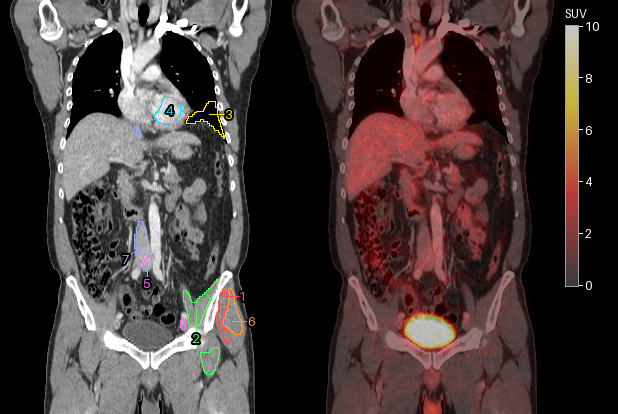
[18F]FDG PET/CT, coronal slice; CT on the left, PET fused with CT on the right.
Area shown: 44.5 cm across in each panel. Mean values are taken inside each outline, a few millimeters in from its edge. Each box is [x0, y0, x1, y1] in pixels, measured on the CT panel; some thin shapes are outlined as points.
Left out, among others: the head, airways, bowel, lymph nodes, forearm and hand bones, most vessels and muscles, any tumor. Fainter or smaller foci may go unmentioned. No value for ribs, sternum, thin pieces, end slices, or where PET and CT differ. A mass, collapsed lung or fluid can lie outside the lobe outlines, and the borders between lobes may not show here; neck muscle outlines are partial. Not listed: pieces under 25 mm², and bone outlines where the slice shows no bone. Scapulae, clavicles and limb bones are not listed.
The plane lies in the middle of the trunk.
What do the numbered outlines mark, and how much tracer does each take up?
1: left gluteus minimus, SUVmean 0.8
2: left iliopsoas, SUVmean 0.8
3: left lower lobe, SUVmean 0.4
4: left ventricle, SUVmean 2.2
5: left iliac or femoral vein
6: left gluteus medius, SUVmean 0.7
7: inferior vena cava, SUVmean 1.7
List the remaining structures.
Liver: [63, 112, 151, 199] and [154, 131, 198, 147]; SUVmean 2.6
Right lower lobe: outline 78,101 105,103 111,107 116,107 119,115 113,115 105,111 91,111 74,124 67,136 71,107 73,103; SUVmean 0.6
Right middle lobe: [73, 82, 119, 106]; SUVmean 0.6
Left upper lobe: [161, 32, 215, 110]; SUVmean 0.5
Right upper lobe: [73, 32, 121, 85]; SUVmean 0.4
Pancreas: [163, 167, 180, 183] and [123, 178, 132, 196]; SUVmean 2.1
Stomach: [166, 142, 192, 160]; SUVmean 1.8
Myocardium: outline 166,92 177,92 184,97 189,107 189,113 184,123 173,130 159,130 152,125 152,118 163,126 173,124 183,111 178,99 164,95; SUVmean 1.9
Left atrium: [150, 94, 163, 113]
Right atrium: [117, 88, 147, 125]; SUVmean 1.9
Aorta: [148, 200, 160, 250] and [133, 41, 159, 72]; SUVmean 1.9
Left iliac or femoral artery: [152, 249, 163, 280] and [181, 311, 186, 317]; SUVmean 1.9
Right iliac or femoral artery: [132, 268, 139, 278] and [115, 313, 121, 317]
Right iliac or femoral vein: [134, 255, 144, 267] and [113, 318, 119, 329]; SUVmean 1.9
Portal and splenic vein: [108, 157, 122, 162] and [160, 169, 168, 173]
Pulmonary artery: [139, 66, 160, 80]; SUVmean 2.1
Right gluteus medius: [59, 302, 69, 334]
Right gluteus minimus: [70, 290, 81, 329]; SUVmean 0.8
Right iliopsoas: [82, 290, 113, 331] and [80, 350, 98, 374]; SUVmean 0.8
Left hip bone: outline 189,328 198,330 195,347 177,349 161,361 156,368 152,368 150,352 155,352 159,348 165,347 and outline 225,270 231,272 231,276 220,288 212,327 208,331 204,331 203,324 207,309 211,298 218,289 220,277; SUVmean 1.2
Right hip bone: outline 106,330 113,333 115,337 125,339 139,350 147,352 146,368 143,368 127,351 105,346 103,333 and outline 68,275 72,275 75,279 81,297 93,318 94,329 87,329 85,317 79,308 75,290 68,286 66,280; SUVmean 1.3
Right ribs: [103, 28, 111, 33] and [85, 39, 91, 46] and [73, 58, 77, 65] and [68, 73, 72, 80] and [66, 88, 70, 95] and [67, 101, 72, 110] and [64, 118, 69, 126] and [60, 139, 64, 149] and [57, 163, 61, 173] and [59, 189, 62, 198]
Left ribs: [172, 28, 183, 35] and [194, 43, 200, 50] and [207, 58, 212, 63] and [213, 71, 217, 80] and [214, 86, 219, 93] and [218, 103, 222, 110] and [220, 118, 224, 125] and [225, 133, 229, 143] and [229, 155, 232, 166] and [230, 182, 233, 188] and [233, 210, 235, 216]
A focus of increased uptake lies in the chest, near the midline, at [132, 36, 138, 46]; peak SUV 5.3 in this picture. A focus of increased uptake lies in the region below the hip bones, near the midline, at [147, 407, 152, 411]; peak SUV 4.5 in this picture.
There is also increased uptake at [121, 313, 173, 347] (peak above SUV 10, the top of the scale).